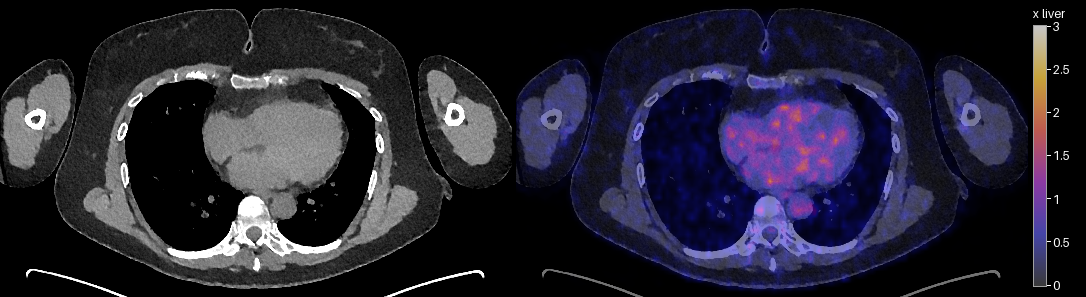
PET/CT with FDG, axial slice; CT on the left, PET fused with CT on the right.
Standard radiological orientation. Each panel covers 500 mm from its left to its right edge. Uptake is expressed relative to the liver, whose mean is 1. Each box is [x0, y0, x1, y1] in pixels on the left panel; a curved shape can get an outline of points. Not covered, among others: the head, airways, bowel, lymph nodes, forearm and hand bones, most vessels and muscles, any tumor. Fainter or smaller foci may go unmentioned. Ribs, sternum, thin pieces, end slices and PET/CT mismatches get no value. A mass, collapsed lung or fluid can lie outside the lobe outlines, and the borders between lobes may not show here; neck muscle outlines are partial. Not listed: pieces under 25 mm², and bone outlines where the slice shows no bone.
The slice passes through the chest.
Left lower lobe [278, 152, 374, 245]: mean uptake 0.3 times the liver's. The right lower lobe is at [126, 134, 243, 250], mean uptake 0.3 times the liver's. Right middle lobe [126, 80, 214, 148]: mean uptake 0.2 times the liver's. Left upper lobe [327, 83, 375, 155]: mean uptake 0.2 times the liver's. Myocardium, outline 312,106 327,107 342,118 344,143 328,173 313,182 300,182 295,175 316,169 331,153 335,137 332,121 315,114 290,133 263,140 278,124, mean uptake 0.7 times the liver's. Left atrium [229, 152, 294, 186]: mean uptake 1.0 times the liver's. The right atrium is at [201, 112, 259, 162], mean uptake 0.9 times the liver's. The left ventricle is at [264, 115, 334, 174], mean uptake 1.0 times the liver's. The right ventricle is at [240, 98, 311, 139], mean uptake 1.1 times the liver's. The aorta is at [270, 194, 297, 219], mean uptake 1.0 times the liver's. The left deep back muscles are at [260, 249, 300, 268], mean uptake 0.3 times the liver's. The right deep back muscles are at [218, 249, 251, 268], mean uptake 0.3 times the liver's. The left humerus is at [445, 102, 464, 125], mean uptake 0.3 times the liver's. Right humerus [24, 108, 45, 128]: mean uptake 0.2 times the liver's. The sternum is at [231, 75, 266, 87]. Vertebrae (parts of two levels): [238, 198, 285, 254] and [224, 246, 237, 254] and [254, 257, 259, 270]. The right ribs are at [127, 94, 140, 106] and [118, 124, 126, 140] and [121, 164, 128, 188] and outline 233,223 237,232 221,253 205,257 181,257 171,253 210,249 225,238. Left ribs: [340, 86, 360, 97] and [371, 109, 380, 120] and [375, 135, 384, 153] and [368, 172, 376, 199] and outline 273,223 283,237 299,246 325,246 334,241 339,243 330,250 317,253 301,253 296,250 288,252 271,233.